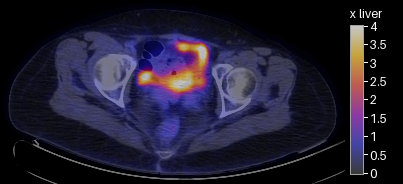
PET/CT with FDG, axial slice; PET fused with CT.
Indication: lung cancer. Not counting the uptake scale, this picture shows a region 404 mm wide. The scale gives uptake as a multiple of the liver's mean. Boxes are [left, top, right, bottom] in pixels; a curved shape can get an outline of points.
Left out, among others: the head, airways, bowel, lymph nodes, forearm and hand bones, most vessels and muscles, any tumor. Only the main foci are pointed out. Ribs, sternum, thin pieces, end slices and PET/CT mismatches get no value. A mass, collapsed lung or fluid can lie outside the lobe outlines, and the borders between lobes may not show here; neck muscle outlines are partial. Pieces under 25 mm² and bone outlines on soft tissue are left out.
The slice passes through the pelvis.
On this slice:
Left external iliac or femoral artery: [226, 51, 232, 55]
Right external iliac or femoral artery: [124, 42, 129, 47]
Left external iliac or femoral vein: [217, 52, 226, 61]
Right external iliac or femoral vein: [129, 46, 135, 55]
Left gluteus maximus: outline 280,105 285,105 289,113 287,122 282,126 254,133 218,148 190,150 190,144 196,138; mean uptake 0.3 times the liver's
Right gluteus maximus: outline 60,90 125,124 141,137 142,146 138,148 125,144 98,128 60,113 53,105; mean uptake 0.3 times the liver's
Left gluteus medius: [265, 77, 289, 107]
Right gluteus medius: [55, 49, 79, 93]; mean uptake 0.3 times the liver's
Left gluteus minimus: [257, 71, 273, 101]
Right gluteus minimus: [77, 63, 96, 92]
Left iliopsoas: [228, 51, 257, 65]; mean uptake 0.2 times the liver's
Right iliopsoas: [93, 34, 124, 53]; mean uptake 0.4 times the liver's
Left hip bone around the acetabulum: [212, 64, 249, 117]; mean uptake 0.4 times the liver's
Right hip bone around the acetabulum: [96, 54, 135, 107]; mean uptake 0.4 times the liver's
Coccyx or lowest sacrum: [158, 150, 172, 158]
Left femur: [226, 67, 256, 99]; mean uptake 0.1 times the liver's
Right femur: [93, 54, 120, 85]; mean uptake 0.2 times the liver's
There is increased uptake at [138, 42, 208, 92] (peak above 4 times the liver's mean, the top of the scale).